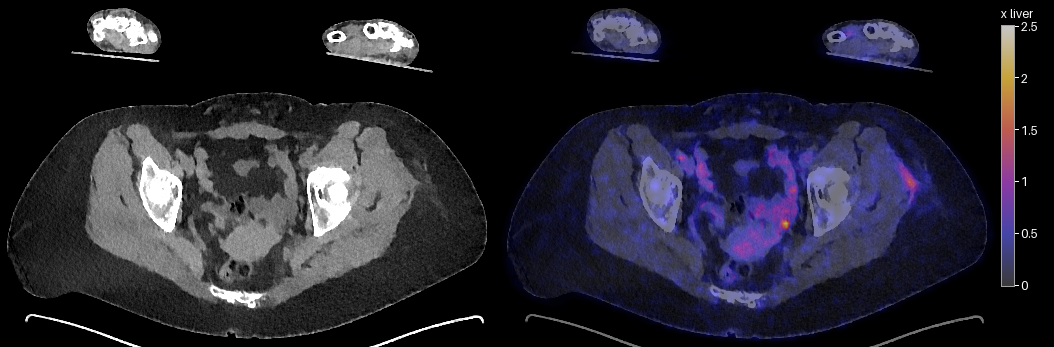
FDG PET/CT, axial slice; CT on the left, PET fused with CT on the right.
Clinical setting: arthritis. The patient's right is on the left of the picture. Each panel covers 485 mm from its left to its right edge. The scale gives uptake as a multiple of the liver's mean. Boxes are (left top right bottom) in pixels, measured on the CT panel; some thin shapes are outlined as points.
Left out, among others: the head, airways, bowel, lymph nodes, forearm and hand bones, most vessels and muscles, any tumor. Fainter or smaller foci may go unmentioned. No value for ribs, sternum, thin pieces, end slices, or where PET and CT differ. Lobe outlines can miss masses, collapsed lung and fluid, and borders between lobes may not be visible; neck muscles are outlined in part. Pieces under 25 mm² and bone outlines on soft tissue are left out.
Pelvic level.
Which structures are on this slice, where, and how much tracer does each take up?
On this slice:
Left external iliac or femoral artery: (309 143 317 151)
Right external iliac or femoral artery: (175 149 183 158)
Left external iliac or femoral vein: (300 149 313 165)
Right external iliac or femoral vein: (181 157 194 175)
Left gluteus maximus: outline 394,216 393,236 379,253 329,276 305,292 296,295 283,293 288,280 326,249; mean uptake 0.2 times the liver's
Right gluteus maximus: outline 92,206 132,236 156,243 182,260 196,274 207,293 189,292 173,279 101,245 92,235 89,225; mean uptake 0.2 times the liver's
Left gluteus medius: (363 156 404 224); mean uptake 0.3 times the liver's
Right gluteus medius: (92 149 128 224); mean uptake 0.2 times the liver's
Left gluteus minimus: (352 154 376 219); mean uptake 0.3 times the liver's
Right gluteus minimus: (117 156 148 221); mean uptake 0.2 times the liver's
Left iliopsoas: (312 135 351 164); mean uptake 0.2 times the liver's
Right iliopsoas: (135 134 180 173); mean uptake 0.2 times the liver's
Left ilium and acetabulum: (307 167 350 236); mean uptake 0.2 times the liver's
Right ilium and acetabulum: (140 158 182 232); mean uptake 0.3 times the liver's
Sacrum: (210 287 260 307)
Left femur: (328 182 347 203)